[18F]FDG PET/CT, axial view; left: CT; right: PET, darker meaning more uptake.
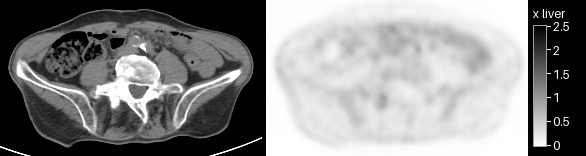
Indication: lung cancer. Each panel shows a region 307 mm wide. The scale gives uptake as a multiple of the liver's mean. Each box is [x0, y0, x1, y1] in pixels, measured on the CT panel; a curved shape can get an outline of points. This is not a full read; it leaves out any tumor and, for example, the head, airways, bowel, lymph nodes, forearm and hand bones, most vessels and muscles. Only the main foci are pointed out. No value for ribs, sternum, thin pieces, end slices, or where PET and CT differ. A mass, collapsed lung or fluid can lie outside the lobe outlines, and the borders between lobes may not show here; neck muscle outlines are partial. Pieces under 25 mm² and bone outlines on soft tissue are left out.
Lower abdomen, at the iliac crests.
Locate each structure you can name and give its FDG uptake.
Left common iliac artery at [141, 42, 153, 54]. Left paraspinal muscles, [146, 107, 170, 136], about 0.3 x liver. Right paraspinal muscles [99, 105, 136, 138]: about 0.3 x liver. Left gluteus medius: outline 219,88 221,88 220,91 212,99 195,111 190,111 193,103 199,97. Right gluteus medius, outline 31,85 65,98 77,111 78,119 73,119 62,109 42,98, about 0.3 x liver. Left psoas muscle, [157, 52, 185, 82], about 0.2 x liver. The right iliopsoas muscle is at [81, 60, 109, 85] and [57, 83, 68, 86], about 0.3 x liver. Left iliac bone, outline 236,70 240,72 233,80 197,96 189,106 184,121 179,127 174,125 176,108 188,90, about 0.6 x liver. Right iliac bone outline 19,61 23,61 35,75 49,84 82,92 95,116 94,133 83,125 81,115 69,99 19,76: about 0.5 x liver. Vertebrae (parts of two levels), outline 136,57 145,58 155,66 162,84 178,84 181,90 166,91 157,97 150,95 143,102 141,100 149,87 146,84 129,83 126,94 114,106 111,94 96,93 98,87 113,82 118,70 and outline 127,91 134,99 140,99 144,103 145,121 121,98 127,94, about 0.4 x liver.